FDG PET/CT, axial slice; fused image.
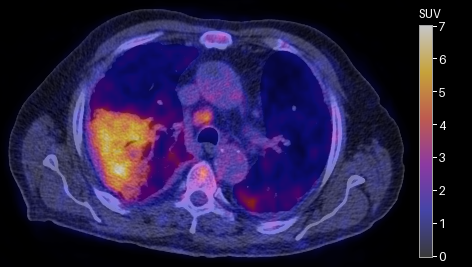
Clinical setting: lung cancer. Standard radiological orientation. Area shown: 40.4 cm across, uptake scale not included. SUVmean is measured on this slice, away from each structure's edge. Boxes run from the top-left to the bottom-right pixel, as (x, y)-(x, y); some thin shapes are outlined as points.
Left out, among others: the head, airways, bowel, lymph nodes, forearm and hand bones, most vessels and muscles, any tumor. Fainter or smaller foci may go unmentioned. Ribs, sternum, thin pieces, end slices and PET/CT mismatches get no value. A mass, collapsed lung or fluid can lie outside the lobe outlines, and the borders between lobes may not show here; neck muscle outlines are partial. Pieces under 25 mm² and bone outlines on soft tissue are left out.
The slice passes through the chest.
Left upper lobe (256, 51)-(331, 197): SUVmean 1.2. The right upper lobe is at (90, 44)-(195, 198), SUVmean 1.5. Aorta, (196, 62)-(242, 109) and (215, 147)-(248, 183), SUVmean 1.9. Left deep back muscles, (200, 215)-(232, 235), SUVmean 1.1. The right deep back muscles are at (153, 210)-(189, 229), SUVmean 1.1. Left scapula: outline (353, 175) (361, 177) (363, 181) (349, 189) (345, 202) (331, 216) (311, 226) (297, 239) (296, 237) (309, 224) (329, 214) (342, 202) (347, 181). The right scapula is at outline (48, 155) (56, 157) (58, 169) (72, 196) (81, 202) (86, 202) (99, 220) (86, 206) (75, 201) (66, 192) (61, 176) (43, 163). Sternum: (201, 31)-(230, 48). The vertebrae (parts of two levels) are at outline (203, 161) (214, 175) (212, 198) (228, 211) (229, 220) (212, 210) (193, 215) (183, 206) (173, 206) (173, 202) (186, 194) (190, 168) and (190, 218)-(195, 232), SUVmean 3.0. Right ribs: (115, 34)-(157, 52) and (73, 93)-(85, 155) and outline (95, 190) (102, 191) (117, 199) (120, 202) (120, 206) (129, 212) (121, 214) (117, 210) (110, 209) (101, 201). The left ribs are at (273, 39)-(297, 53) and outline (332, 98) (339, 113) (340, 143) (334, 166) (321, 186) (332, 149) and (216, 188)-(226, 202) and (256, 219)-(294, 234).
Increased uptake in the chest, right of the midline, next to the right upper lobe covers (89, 107)-(159, 198) (peak above SUV 7, the top of the scale). There is a focus of increased uptake in the chest, near the midline (peak SUV 4.9 in this picture), at (196, 111)-(211, 124). There is a focus of increased uptake in the left lung field (peak SUV 4.2 in this picture), at (242, 196)-(256, 209).